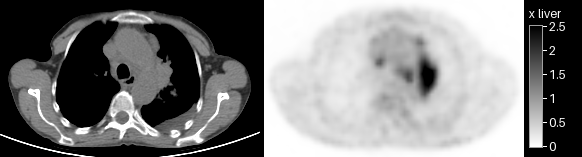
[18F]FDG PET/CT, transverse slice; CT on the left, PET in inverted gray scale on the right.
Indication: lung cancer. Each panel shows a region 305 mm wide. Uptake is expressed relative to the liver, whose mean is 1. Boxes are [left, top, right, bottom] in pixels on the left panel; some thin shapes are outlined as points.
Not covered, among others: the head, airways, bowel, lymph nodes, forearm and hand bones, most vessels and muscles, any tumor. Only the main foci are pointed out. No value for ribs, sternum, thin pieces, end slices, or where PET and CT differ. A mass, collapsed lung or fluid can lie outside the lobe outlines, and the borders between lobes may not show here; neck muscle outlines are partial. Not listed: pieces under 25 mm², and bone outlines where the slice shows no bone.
Thoracic level.
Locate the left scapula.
Outline 219,93 226,93 228,97 220,102 217,113 202,130 202,139 197,141 191,138 177,143 178,138 194,134 207,123 217,108.
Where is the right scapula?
Outline 29,89 37,89 39,91 39,107 43,116 64,136 70,138 72,140 71,142 69,140 59,140 59,132 41,116 37,106 37,99 28,91.
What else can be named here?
Right deep back muscles: [97, 129, 118, 141]
Left lower lobe: [141, 99, 187, 126]; mean uptake 0.4 times the liver's
Aorta: [117, 30, 160, 104]; mean uptake 0.8 times the liver's
Right ribs: [65, 35, 74, 56] and [52, 83, 55, 94] and [54, 103, 58, 111] and [61, 118, 69, 126] and [77, 118, 106, 132]
Left deep back muscles: [126, 129, 144, 140]
Sternum: [114, 12, 150, 22]
Left upper lobe: [146, 26, 199, 109]; mean uptake 0.3 times the liver's
Right upper lobe: [56, 23, 118, 126]; mean uptake 0.3 times the liver's
Right lower lobe: [82, 113, 104, 126]
Vertebrae (parts of two levels): outline 121,92 130,96 133,105 132,118 146,133 133,126 121,130 107,127 100,132 109,123 124,125 129,120 130,117 124,110 113,116 110,112 113,99 and [120, 130, 124, 137]
Left ribs: [196, 55, 201, 76] and [197, 100, 201, 110] and [134, 111, 162, 136] and [185, 119, 194, 128] and [169, 130, 181, 136]
Focal uptake in the chest, left of the midline, next to the left upper lobe and the aorta, at [156, 56, 172, 95]: peak above 2.5 times the liver's mean, the top of the scale. A focus of increased uptake lies in the chest, near the midline, at [113, 58, 118, 64]; peak uptake 1.6 times the liver's mean.